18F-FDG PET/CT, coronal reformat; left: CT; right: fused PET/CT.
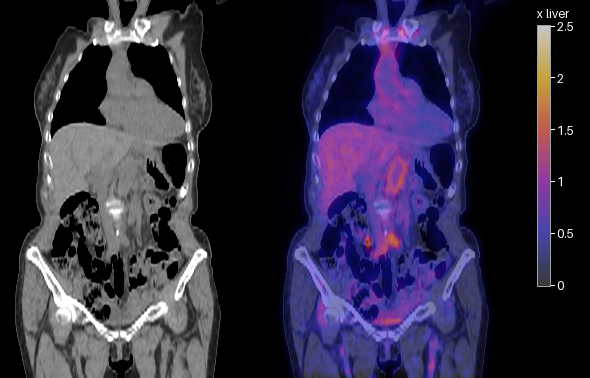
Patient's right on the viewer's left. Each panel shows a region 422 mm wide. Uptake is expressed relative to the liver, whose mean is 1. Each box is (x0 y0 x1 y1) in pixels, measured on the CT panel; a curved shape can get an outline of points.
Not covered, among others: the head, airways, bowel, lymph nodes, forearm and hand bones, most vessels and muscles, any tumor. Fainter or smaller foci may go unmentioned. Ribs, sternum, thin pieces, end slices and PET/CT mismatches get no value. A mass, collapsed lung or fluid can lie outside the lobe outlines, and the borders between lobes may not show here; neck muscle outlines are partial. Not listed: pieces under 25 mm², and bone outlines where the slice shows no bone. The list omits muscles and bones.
The plane lies in the front part of the trunk.
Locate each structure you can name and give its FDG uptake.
On this slice:
- Urinary bladder: (107 316 134 324); peak uptake 1.4 times the liver's mean
- Gallbladder: (86 175 90 183)
- Liver: (50 122 152 208); here 1.0 times the whole liver's mean
- Right lower lobe: (50 109 85 133)
- Right middle lobe: (56 87 104 124); mean uptake 0.2 times the liver's
- Left upper lobe: (129 44 184 115); mean uptake 0.2 times the liver's
- Right upper lobe: (65 47 109 93); mean uptake 0.2 times the liver's
- Stomach: (146 150 169 193); mean uptake 0.5 times the liver's
- Myocardium: outline 157,103 160,103 161,106 167,106 168,109 174,109 179,118 182,119 183,133 180,136 162,136 152,127 148,127 143,115 143,109 146,109 147,106 156,106
- Right atrium: (99 94 123 124); mean uptake 0.8 times the liver's
- Left ventricle: (154 109 180 133); mean uptake 0.6 times the liver's
- Right ventricle: (119 91 166 140); mean uptake 0.7 times the liver's
- Aorta: (106 53 132 102) and (118 156 136 193); mean uptake 0.8 times the liver's
- Left common iliac artery: (121 234 128 246)
- Left external iliac or femoral artery: (153 291 158 296)
- Right common iliac artery: (108 237 119 252)
- Right iliac artery: (81 281 84 286)
- Left external iliac or femoral vein: (154 297 158 302)
- Right iliac or femoral vein: (78 291 82 299)
- Inferior vena cava: (95 169 108 199) and (102 209 109 227); mean uptake 0.7 times the liver's
- Portal and splenic vein: (142 181 146 186)
- Pulmonary artery: (135 81 150 90)